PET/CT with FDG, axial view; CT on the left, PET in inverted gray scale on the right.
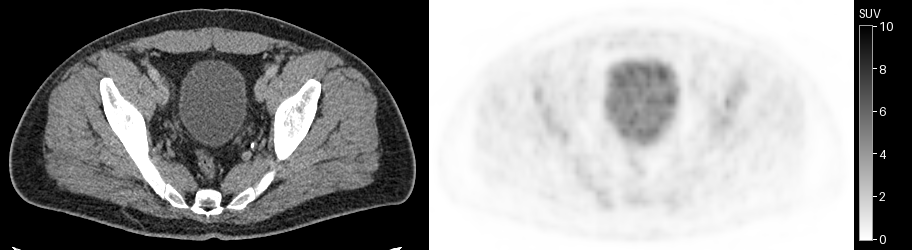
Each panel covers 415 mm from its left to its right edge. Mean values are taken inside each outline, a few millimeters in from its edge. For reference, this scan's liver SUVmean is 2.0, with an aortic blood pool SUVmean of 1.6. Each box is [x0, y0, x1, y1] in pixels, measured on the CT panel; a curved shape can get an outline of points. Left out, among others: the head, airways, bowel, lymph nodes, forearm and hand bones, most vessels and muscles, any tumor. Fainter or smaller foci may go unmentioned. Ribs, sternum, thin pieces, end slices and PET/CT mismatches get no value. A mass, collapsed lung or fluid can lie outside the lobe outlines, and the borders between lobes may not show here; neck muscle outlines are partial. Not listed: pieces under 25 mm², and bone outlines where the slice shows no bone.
Pelvic level.
Urinary bladder [180, 61, 244, 136]: peak SUV 6.1 in this picture. The left external iliac artery is at [266, 64, 279, 77]. The right external iliac artery is at [148, 66, 159, 80]. The left external iliac vein is at [254, 75, 268, 100]. Right external iliac vein: [155, 81, 168, 105]. Left gluteus maximus, [249, 158, 371, 217], SUVmean 0.5. Right gluteus maximus, outline 49,152 64,155 156,195 164,203 165,213 148,213 136,206 72,190 58,183 46,165, SUVmean 0.6. Left gluteus medius [294, 78, 375, 166]: SUVmean 0.8. The right gluteus medius is at [48, 81, 107, 162] and [120, 163, 128, 168], SUVmean 0.8. The left gluteus minimus is at [306, 78, 336, 146], SUVmean 1.0. Right gluteus minimus outline 85,72 90,72 96,81 97,102 102,116 121,141 124,151 103,142 89,122 82,97: SUVmean 1.0. The left iliopsoas is at [266, 54, 319, 105], SUVmean 0.9. The right iliopsoas is at [98, 54, 153, 111], SUVmean 1.0. Left ilium, [274, 80, 321, 159] and [257, 172, 273, 193], SUVmean 1.8. Right ilium outline 103,78 110,78 119,94 141,112 147,154 164,183 159,193 143,176 106,117 100,91: SUVmean 1.7. The sacrum is at [191, 189, 222, 216] and [228, 187, 254, 208] and [163, 184, 188, 208], SUVmean 1.4.